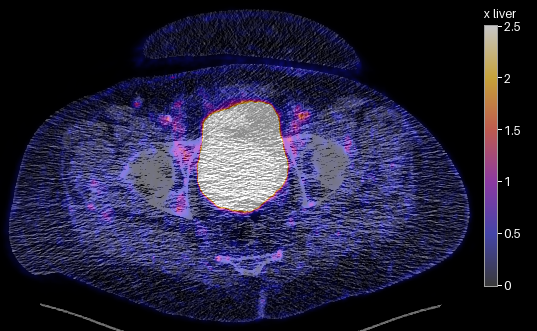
18F-FDG PET/CT, axial view; fused image.
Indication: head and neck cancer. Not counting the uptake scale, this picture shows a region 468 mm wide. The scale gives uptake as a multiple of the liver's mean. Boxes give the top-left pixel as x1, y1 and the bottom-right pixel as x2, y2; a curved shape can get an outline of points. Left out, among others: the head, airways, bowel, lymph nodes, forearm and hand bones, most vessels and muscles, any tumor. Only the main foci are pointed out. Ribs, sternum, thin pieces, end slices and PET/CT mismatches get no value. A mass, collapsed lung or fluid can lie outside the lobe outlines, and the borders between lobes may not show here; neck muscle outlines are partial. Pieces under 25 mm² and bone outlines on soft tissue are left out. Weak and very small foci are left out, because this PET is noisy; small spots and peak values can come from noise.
The slice passes through the pelvis.
[{"structure": "urinary bladder", "location": "x1=202 y1=113 x2=275 y2=181", "uptake": "peak above 2.5 times the liver's mean, the top of the scale"}, {"structure": "left external iliac or femoral artery", "location": "x1=299 y1=106 x2=310 y2=121"}, {"structure": "right femoral artery", "location": "x1=160 y1=114 x2=172 y2=124"}, {"structure": "left external iliac or femoral vein", "location": "x1=287 y1=117 x2=300 y2=133"}, {"structure": "right femoral vein", "location": "x1=173 y1=119 x2=184 y2=132"}, {"structure": "left gluteus maximus", "location": "x1=285 y1=199 x2=409 y2=273", "uptake": "mean uptake 0.3 times the liver's"}, {"structure": "right gluteus maximus", "location": "x1=77 y1=213 x2=219 y2=284", "uptake": "mean uptake 0.3 times the liver's"}, {"structure": "left gluteus medius", "location": "x1=362 y1=131 x2=404 y2=201", "uptake": "mean uptake 0.3 times the liver's"}, {"structure": "right gluteus medius", "location": "x1=68 y1=160 x2=99 y2=209", "uptake": "mean uptake 0.4 times the liver's"}, {"structure": "left gluteus minimus", "location": "x1=345 y1=128 x2=374 y2=193", "uptake": "mean uptake 0.3 times the liver's"}, {"structure": "right gluteus minimus", "location": "x1=99 y1=187 x2=110 y2=198 and x1=120 y1=199 x2=138 y2=206"}, {"structure": "left iliopsoas", "location": "x1=310 y1=103 x2=353 y2=133", "uptake": "mean uptake 0.3 times the liver's"}, {"structure": "right iliopsoas", "location": "x1=130 y1=117 x2=159 y2=138", "uptake": "mean uptake 0.3 times the liver's"}, {"structure": "left ilium and acetabulum", "location": "x1=282 y1=133 x2=349 y2=207", "uptake": "mean uptake 0.3 times the liver's"}, {"structure": "right hip bone around the acetabulum", "location": "x1=148 y1=138 x2=201 y2=218", "uptake": "mean uptake 0.6 times the liver's"}, {"structure": "sacrum", "location": "x1=217 y1=251 x2=282 y2=273", "uptake": "mean uptake 0.4 times the liver's"}, {"structure": "left femur", "location": "x1=311 y1=140 x2=349 y2=176", "uptake": "mean uptake 0.1 times the liver's"}, {"structure": "right femur", "location": "x1=117 y1=149 x2=174 y2=198 and x1=91 y1=180 x2=101 y2=197", "uptake": "mean uptake 0.1 times the liver's"}]
Increased uptake in or close to the urinary bladder lies at x1=198 y1=102 x2=287 y2=211; peak above 2.5 times the liver's mean, the top of the scale. The bladder's area of uptake on PET is larger than its outline on the CT.